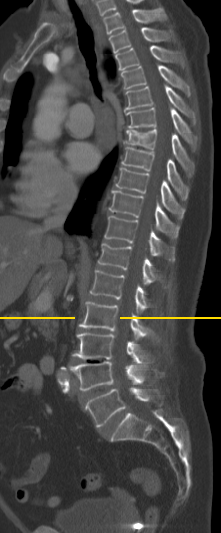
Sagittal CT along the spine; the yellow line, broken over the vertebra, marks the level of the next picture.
The slice is at L2.
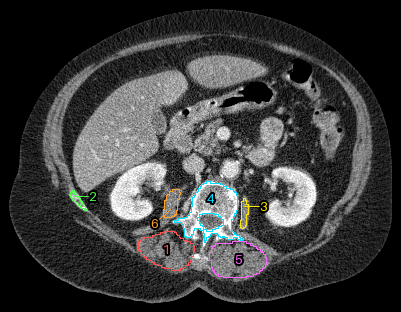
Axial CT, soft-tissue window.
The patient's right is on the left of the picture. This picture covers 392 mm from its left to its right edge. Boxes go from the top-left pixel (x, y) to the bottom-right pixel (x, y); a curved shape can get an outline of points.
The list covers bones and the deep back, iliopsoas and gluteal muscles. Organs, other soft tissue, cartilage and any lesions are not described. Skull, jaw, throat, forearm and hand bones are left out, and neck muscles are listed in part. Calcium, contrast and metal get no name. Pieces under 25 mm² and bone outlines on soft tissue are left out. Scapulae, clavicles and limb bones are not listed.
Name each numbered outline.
1: right deep back muscles
2: right 11th rib
3: left psoas
4: L2 vertebra
5: left deep back muscles
6: right psoas